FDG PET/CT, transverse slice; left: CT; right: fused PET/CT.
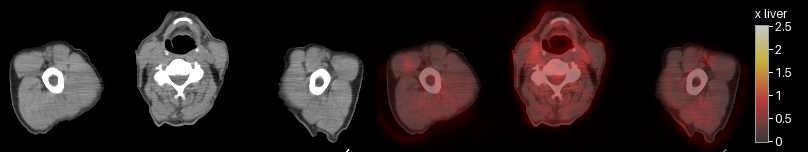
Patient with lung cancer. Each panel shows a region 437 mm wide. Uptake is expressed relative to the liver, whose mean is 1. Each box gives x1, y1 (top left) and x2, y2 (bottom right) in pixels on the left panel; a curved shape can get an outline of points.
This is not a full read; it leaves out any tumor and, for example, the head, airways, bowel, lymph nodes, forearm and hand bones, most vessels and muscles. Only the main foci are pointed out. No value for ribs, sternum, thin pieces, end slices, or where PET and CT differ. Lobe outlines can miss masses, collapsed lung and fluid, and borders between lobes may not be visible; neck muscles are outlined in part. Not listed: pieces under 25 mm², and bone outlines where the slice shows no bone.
The slice passes through the middle of the neck.
On this slice:
Left humerus: x1=310 y1=69 x2=329 y2=94; mean uptake 0.3 times the liver's
Right humerus: x1=43 y1=68 x2=63 y2=92; mean uptake 0.4 times the liver's
Cervical vertebra: x1=155 y1=59 x2=202 y2=96; mean uptake 0.6 times the liver's